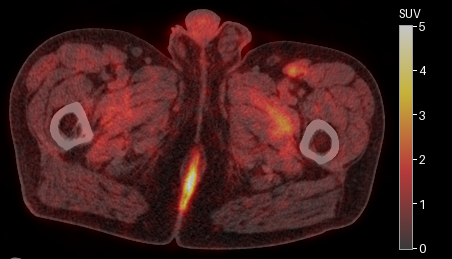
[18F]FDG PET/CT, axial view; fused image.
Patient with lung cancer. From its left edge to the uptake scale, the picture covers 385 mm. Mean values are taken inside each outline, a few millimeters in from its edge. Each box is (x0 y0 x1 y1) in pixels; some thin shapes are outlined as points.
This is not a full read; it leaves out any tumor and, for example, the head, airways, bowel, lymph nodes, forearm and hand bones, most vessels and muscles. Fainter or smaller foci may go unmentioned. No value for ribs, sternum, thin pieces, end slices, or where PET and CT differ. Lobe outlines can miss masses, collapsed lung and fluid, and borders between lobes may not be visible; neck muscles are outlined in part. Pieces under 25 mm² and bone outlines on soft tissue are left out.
Level of the upper thighs, below the pelvic bones.
[{"structure": "left gluteus maximus", "location": "(216 178 337 229)", "uptake": "mean SUV 0.5"}, {"structure": "right gluteus maximus", "location": "(44 158 141 219)", "uptake": "mean SUV 0.7"}, {"structure": "left femur", "location": "(299 119 338 164)", "uptake": "mean SUV 0.6"}, {"structure": "right femur", "location": "(50 102 93 149)", "uptake": "mean SUV 0.6"}]
A focus of increased uptake lies in the region below the hip bones, near the midline, at (186 172 194 192); peak above the display maximum of SUV 5.